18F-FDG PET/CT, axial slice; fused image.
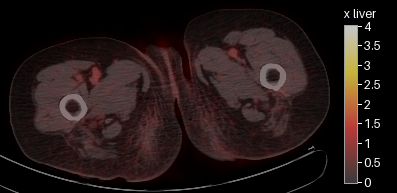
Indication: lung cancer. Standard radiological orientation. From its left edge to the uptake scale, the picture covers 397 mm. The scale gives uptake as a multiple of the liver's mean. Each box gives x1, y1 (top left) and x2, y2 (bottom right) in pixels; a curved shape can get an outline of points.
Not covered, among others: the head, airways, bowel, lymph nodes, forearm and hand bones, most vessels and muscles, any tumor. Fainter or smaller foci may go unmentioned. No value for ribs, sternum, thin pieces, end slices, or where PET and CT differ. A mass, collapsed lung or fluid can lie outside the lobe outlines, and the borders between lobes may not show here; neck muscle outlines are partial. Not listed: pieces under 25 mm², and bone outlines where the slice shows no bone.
Upper thighs.
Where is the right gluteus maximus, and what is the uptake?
At x1=73 y1=133 x2=114 y2=157; mean uptake 0.2 times the liver's.
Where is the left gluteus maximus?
At x1=273 y1=107 x2=282 y2=123.
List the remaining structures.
Right femur: x1=60 y1=94 x2=86 y2=121; mean uptake 0.2 times the liver's
Left femur: x1=260 y1=63 x2=285 y2=90; mean uptake 0.1 times the liver's